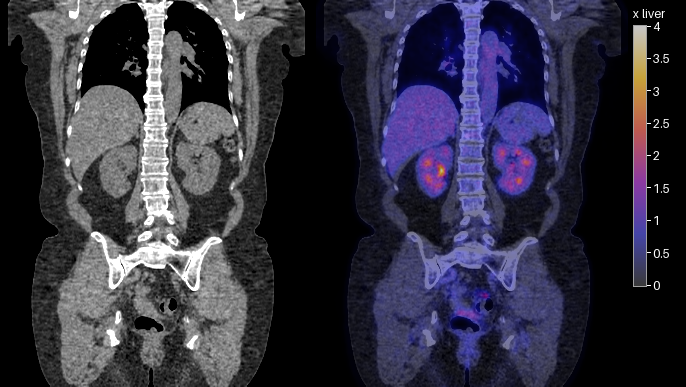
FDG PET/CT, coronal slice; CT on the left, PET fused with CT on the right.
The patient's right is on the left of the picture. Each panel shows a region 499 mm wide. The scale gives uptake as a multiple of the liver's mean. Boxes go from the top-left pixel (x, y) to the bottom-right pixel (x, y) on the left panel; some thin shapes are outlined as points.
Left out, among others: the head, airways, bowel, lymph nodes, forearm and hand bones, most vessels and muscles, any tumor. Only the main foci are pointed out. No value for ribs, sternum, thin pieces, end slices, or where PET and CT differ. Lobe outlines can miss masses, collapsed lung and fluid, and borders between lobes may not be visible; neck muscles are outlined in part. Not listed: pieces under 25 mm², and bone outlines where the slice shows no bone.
The plane lies in the back part of the trunk.
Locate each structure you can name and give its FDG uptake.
| Structure | Location | Uptake |
|---|---|---|
| right adrenal | (132, 132) to (137, 138) | - |
| left kidney | (175, 144) to (220, 195) | about 1.3 x liver |
| right kidney | (99, 147) to (135, 198) | about 1.3 x liver |
| liver | (68, 86) to (141, 181) | mean uptake on this slice 1.0 times the whole liver's mean |
| lower lobe of the left lung | (180, 62) to (230, 112) | about 0.4 x liver |
| lower lobe of the right lung | (80, 50) to (146, 112) | about 0.3 x liver |
| middle lobe of the right lung | (83, 60) to (107, 68) | - |
| upper lobe of the left lung | (165, 3) to (228, 81) | about 0.3 x liver |
| upper lobe of the right lung | (86, 4) to (146, 61) | about 0.3 x liver |
| spleen | (180, 104) to (234, 146) | about 0.8 x liver |
| stomach with its contents | (182, 116) to (192, 122) | - |
| aorta | (165, 32) to (181, 125) | about 0.9 x liver |
| pulmonary artery | (182, 45) to (189, 49) | - |
| left gluteus maximus | (200, 289) to (245, 382) | about 0.3 x liver |
| right gluteus maximus | (59, 280) to (105, 386) | about 0.3 x liver |
| left gluteus medius | (202, 246) to (231, 316) | about 0.3 x liver |
| right gluteus medius | (70, 239) to (104, 310) | about 0.3 x liver |
| left psoas muscle | (169, 176) to (187, 228) | about 0.2 x liver |
| right psoas muscle | (124, 179) to (140, 222) | about 0.2 x liver |
| right iliacus muscle | (106, 237) to (119, 254) | - |
| left iliac bone | outline (212, 236) (218, 237) (221, 241) (212, 245) (201, 259) (198, 288) (196, 291) (192, 291) (183, 279) (185, 278) (185, 271) (190, 264) (192, 252) (199, 251) | about 0.6 x liver |
| left ischium | (186, 334) to (196, 348) | - |
| left pelvic bone | (183, 317) to (189, 323) | - |
| right iliac bone | outline (93, 232) (99, 233) (103, 237) (110, 258) (119, 257) (123, 276) (115, 288) (112, 289) (108, 286) (108, 277) (110, 276) (108, 262) (102, 246) (90, 235) | about 0.6 x liver |
| right pelvic bone | (107, 309) to (120, 346) | - |
| sacrum | (120, 246) to (190, 278) | about 0.5 x liver |
| left scapula | (232, 0) to (243, 21) | - |
| right scapula | (69, 0) to (79, 18) | - |
| vertebrae (parts of 16 levels) | (146, 3) to (164, 17) and (148, 18) to (163, 30) and (148, 31) to (163, 43) and (148, 44) to (162, 56) and (147, 57) to (160, 69) and (146, 70) to (160, 83) and (143, 85) to (161, 97) and (143, 98) to (162, 110) and (144, 111) to (165, 125) and (144, 128) to (166, 141) and (143, 144) to (167, 159) and (141, 161) to (167, 173) and (141, 177) to (168, 194) and (143, 195) to (170, 213) and (162, 213) to (173, 223) and (144, 215) to (153, 223) and (138, 232) to (151, 241) and (166, 233) to (177, 245) and (149, 240) to (166, 247) | about 0.8 x liver |
| right ribs | (138, 3) to (143, 8) and (100, 10) to (109, 17) and (87, 25) to (93, 31) and (83, 38) to (87, 43) and (80, 48) to (85, 56) and (77, 63) to (81, 71) and (77, 79) to (79, 88) and (74, 101) to (78, 112) and (68, 126) to (70, 137) and (65, 158) to (68, 165) and (77, 185) to (81, 190) | - |
| left ribs | (166, 1) to (171, 6) and (197, 4) to (206, 11) and (214, 18) to (220, 24) and (222, 29) to (227, 36) and (225, 41) to (229, 49) and (228, 54) to (231, 62) and (228, 72) to (231, 81) and (229, 91) to (231, 100) and (233, 116) to (237, 127) and (239, 150) to (242, 160) and (230, 183) to (234, 188) | - |
Increased uptake in or close to the left kidney lies at (185, 151) to (187, 154), (200, 179) to (204, 182) and (207, 161) to (212, 163); highest among them: up to 2.6 x liver. On PET there is increased uptake at (108, 160) to (114, 165), (110, 176) to (114, 181) and (121, 164) to (128, 175), in or next to the right kidney (highest among them: up to 3.7 x liver).